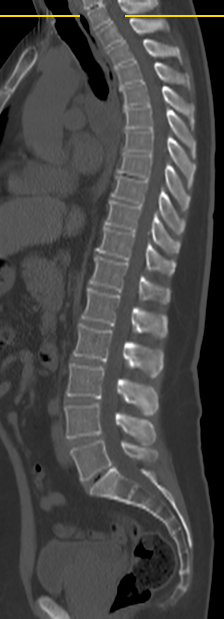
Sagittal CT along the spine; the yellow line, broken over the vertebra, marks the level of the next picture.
The line runs through the body of T1.
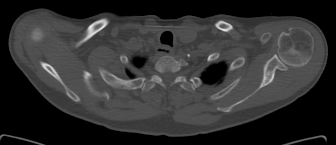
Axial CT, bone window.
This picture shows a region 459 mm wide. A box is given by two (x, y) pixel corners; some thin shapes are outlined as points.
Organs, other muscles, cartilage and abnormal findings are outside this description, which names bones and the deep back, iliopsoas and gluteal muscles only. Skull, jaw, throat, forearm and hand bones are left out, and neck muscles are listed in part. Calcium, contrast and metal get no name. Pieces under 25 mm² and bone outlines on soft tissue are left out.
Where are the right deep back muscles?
At (139, 88)-(164, 110).
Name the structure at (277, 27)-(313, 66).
Left humerus.
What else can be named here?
Right 1st rib: (120, 54)-(128, 63)
Left scapula: outline (274, 54) (277, 54) (288, 67) (287, 69) (277, 69) (270, 83) (230, 110) (219, 109) (230, 106) (252, 93) (261, 81) (264, 62) and (261, 33)-(269, 42)
Part of T2: (142, 76)-(161, 91) and (174, 77)-(194, 91)
Left 2nd rib: (230, 56)-(245, 69) and (190, 77)-(200, 86)
Right scapula: outline (38, 60) (52, 66) (62, 81) (80, 99) (74, 100) (70, 97) (64, 87) (41, 66) and outline (81, 69) (90, 72) (91, 78) (89, 82) (93, 84) (91, 88) (95, 91) (109, 92) (109, 99) (92, 95) (85, 91) and (53, 40)-(76, 50)
Left deep back muscles: (171, 89)-(193, 110)
Right humerus: (28, 26)-(46, 46)
Right 2nd rib: outline (99, 67) (125, 81) (142, 77) (145, 80) (140, 87) (136, 88) (127, 88) (124, 83) (112, 86) (102, 78)
Right clavicle: outline (103, 18) (108, 19) (108, 22) (88, 39) (76, 46) (76, 42) (83, 37) (88, 27)
Left 1st rib: (207, 52)-(219, 61)
T1 vertebra: (155, 56)-(179, 72)
Left 3rd rib: outline (239, 77) (240, 78) (235, 86) (222, 97) (213, 100) (210, 99) (213, 94) (223, 90)
Left clavicle: (215, 20)-(232, 32)